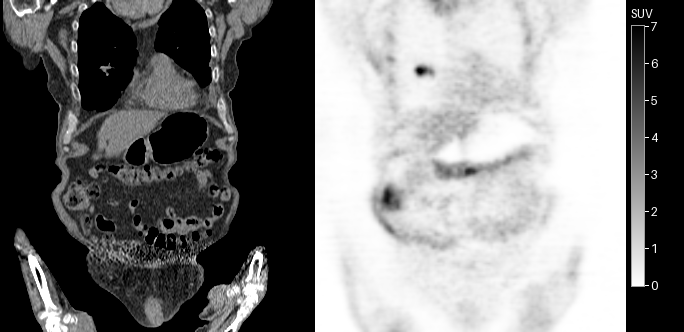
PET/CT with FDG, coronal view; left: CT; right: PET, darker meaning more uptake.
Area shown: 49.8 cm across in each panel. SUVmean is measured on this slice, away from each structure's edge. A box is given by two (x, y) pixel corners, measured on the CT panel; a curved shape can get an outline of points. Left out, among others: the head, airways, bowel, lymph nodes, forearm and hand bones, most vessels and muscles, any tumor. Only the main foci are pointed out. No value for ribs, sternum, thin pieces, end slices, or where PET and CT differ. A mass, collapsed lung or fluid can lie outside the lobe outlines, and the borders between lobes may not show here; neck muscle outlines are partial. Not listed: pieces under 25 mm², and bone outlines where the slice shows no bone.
The plane lies in the front part of the trunk.
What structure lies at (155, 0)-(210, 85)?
Left upper lobe, SUVmean 0.4.
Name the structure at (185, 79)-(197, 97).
Myocardium.
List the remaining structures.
Right thyroid lobe: (141, 0)-(148, 8)
Right ribs: (79, 4)-(85, 10) and (72, 23)-(76, 29) and (72, 41)-(76, 52) and (71, 66)-(78, 74) and (71, 84)-(79, 98)
Right ventricle: (136, 56)-(194, 108); SUVmean 1.5
Left thyroid lobe: (149, 0)-(160, 7)
Left scapula: (228, 0)-(234, 1)
Left ribs: (206, 9)-(210, 16) and (208, 26)-(214, 35) and (211, 45)-(215, 55) and (212, 68)-(217, 80) and (218, 99)-(224, 108)
Liver: (96, 111)-(163, 157); SUVmean 1.9
Pulmonary artery: (155, 53)-(164, 55)
Stomach: (123, 113)-(207, 164); SUVmean 0.2; in or next to it: peak SUV 4.2 in this picture
Right humerus: (10, 0)-(39, 16); SUVmean 0.5
Right upper lobe: (77, 4)-(135, 68); SUVmean 0.4
Right scapula: (50, 0)-(56, 3)
Right middle lobe: (77, 66)-(131, 110); SUVmean 0.4
A focus of increased uptake lies in the right lung field, in or next to the right middle lobe, at (99, 66)-(117, 76); peak above SUV 7, the top of the scale. A focus of increased uptake lies in the chest, right of the midline, at (115, 0)-(126, 10); peak SUV 3.7 in this picture. A focus of increased uptake lies in the chest, near the midline, at (130, 6)-(134, 8); peak SUV 3.1 in this picture.
Further areas of uptake in the abdomen or pelvis: (66, 188)-(83, 207), (149, 169)-(161, 175), (130, 171)-(134, 173) and (73, 227)-(75, 230); brightest of these: peak SUV 6.6 in this picture.